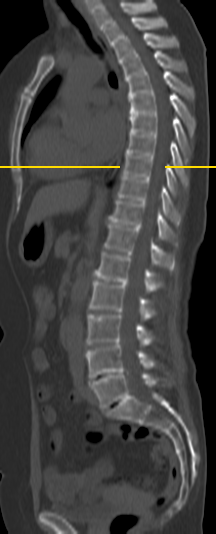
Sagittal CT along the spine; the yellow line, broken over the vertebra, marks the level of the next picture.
The slice is at T9.
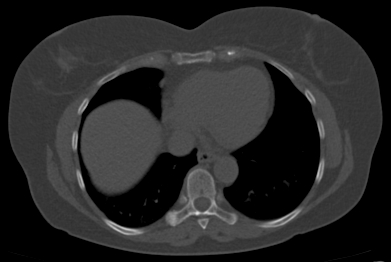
Axial CT, bone window.
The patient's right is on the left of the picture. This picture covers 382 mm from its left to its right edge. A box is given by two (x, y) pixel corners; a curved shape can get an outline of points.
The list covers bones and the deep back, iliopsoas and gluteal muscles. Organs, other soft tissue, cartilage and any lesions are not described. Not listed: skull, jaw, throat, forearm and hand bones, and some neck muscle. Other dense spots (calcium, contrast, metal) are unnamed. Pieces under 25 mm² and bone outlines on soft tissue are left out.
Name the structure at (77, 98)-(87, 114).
Right 6th rib.
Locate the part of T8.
At (198, 218)-(207, 228).
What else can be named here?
Right deep back muscles: (159, 220)-(200, 240)
Right 9th rib: (104, 220)-(144, 234) and (166, 208)-(180, 224) and (181, 196)-(185, 207)
Left 7th rib: (318, 121)-(324, 139)
Left 8th rib: (316, 160)-(323, 183)
Left 6th rib: (305, 90)-(315, 105)
T9 vertebra: outline (196, 169) (206, 170) (212, 177) (213, 200) (230, 214) (233, 223) (225, 222) (215, 214) (203, 213) (190, 214) (175, 225) (171, 223) (188, 203) (188, 175)
Left deep back muscles: (208, 218)-(250, 237)
Left 5th rib: (271, 63)-(294, 79)
Left 9th rib: (256, 209)-(300, 226) and (231, 214)-(237, 221)
Right 5th rib: (97, 70)-(120, 85)
Sternum: (177, 52)-(211, 62)
Right 8th rib: (77, 170)-(84, 189)
Right 7th rib: (73, 132)-(76, 151)